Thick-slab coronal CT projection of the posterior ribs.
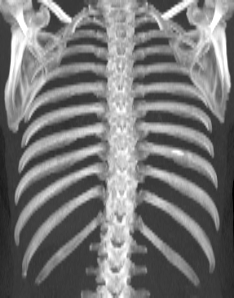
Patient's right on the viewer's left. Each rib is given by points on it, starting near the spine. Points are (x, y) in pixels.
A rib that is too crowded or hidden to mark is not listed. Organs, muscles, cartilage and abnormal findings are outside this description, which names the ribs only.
Right 1st rib: (88, 12) (71, 22)
Left 1st rib: (146, 9)
Right 2nd rib: (90, 21)
Left 2nd rib: (147, 18) (170, 22)
Right 3rd rib: (91, 33) (71, 38)
Left 3rd rib: (149, 34) (170, 36)
Right 4th rib: (91, 48) (70, 50)
Left 4th rib: (149, 50) (169, 51)
Right 5th rib: (90, 67) (69, 69) (48, 80)
Left 5th rib: (148, 69) (169, 67)
Right 6th rib: (90, 87) (69, 91) (48, 96)
Left 6th rib: (148, 88) (169, 88) (190, 91)
Right 7th rib: (90, 108) (69, 113) (49, 118)
Left 7th rib: (148, 107) (169, 107) (190, 111)
Right 8th rib: (91, 129) (70, 136) (50, 143)
Left 8th rib: (149, 128) (170, 129) (191, 135)
Right 9th rib: (92, 149) (71, 159) (50, 166)
Left 9th rib: (150, 148) (171, 153) (192, 161)
Right 10th rib: (92, 169) (71, 179) (50, 192)
Left 10th rib: (150, 171) (171, 179) (191, 191)
Right 11th rib: (91, 193) (70, 206) (47, 226)
Left 11th rib: (149, 197) (170, 208) (189, 223)
Right 12th rib: (88, 228) (65, 249) (43, 272)
Left 12th rib: (146, 231) (165, 249) (185, 267)